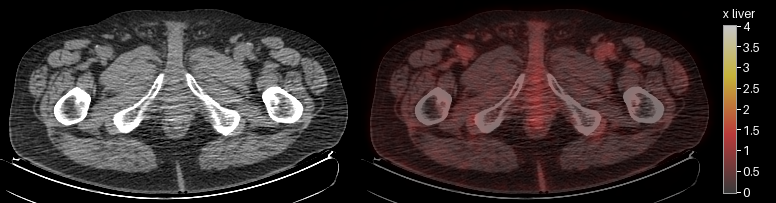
PET/CT with FDG, axial view; left: CT; right: fused PET/CT.
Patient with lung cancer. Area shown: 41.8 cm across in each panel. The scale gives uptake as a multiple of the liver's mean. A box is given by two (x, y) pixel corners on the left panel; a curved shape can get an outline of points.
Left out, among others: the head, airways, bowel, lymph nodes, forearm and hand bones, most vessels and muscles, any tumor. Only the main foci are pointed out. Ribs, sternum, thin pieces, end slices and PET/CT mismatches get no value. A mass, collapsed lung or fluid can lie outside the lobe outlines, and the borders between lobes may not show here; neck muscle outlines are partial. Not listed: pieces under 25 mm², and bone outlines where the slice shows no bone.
The slice passes through the pelvis.
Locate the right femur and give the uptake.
At (53, 87)-(90, 125); about 0.3 x liver.
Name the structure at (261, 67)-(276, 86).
Left iliopsoas muscle.
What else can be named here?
Left femur: (262, 86)-(303, 123); about 0.2 x liver
Right iliopsoas muscle: (79, 73)-(91, 87)
Right gluteus maximus: (55, 134)-(154, 170); about 0.3 x liver
Left ischiopubic ramus and ischium: outline (185, 73) (211, 99) (239, 115) (237, 125) (229, 134) (225, 135) (214, 127) (209, 112) (189, 87); about 0.3 x liver
Left gluteus maximus: (200, 131)-(294, 170); about 0.3 x liver
Right ischiopubic ramus and ischium: outline (160, 74) (163, 75) (162, 82) (142, 111) (138, 124) (128, 132) (120, 132) (114, 123) (114, 115) (145, 96); about 0.3 x liver